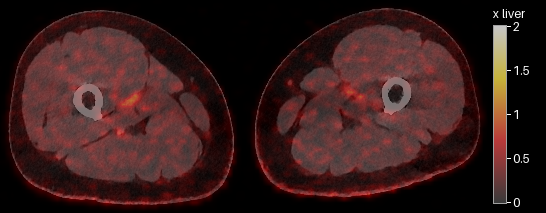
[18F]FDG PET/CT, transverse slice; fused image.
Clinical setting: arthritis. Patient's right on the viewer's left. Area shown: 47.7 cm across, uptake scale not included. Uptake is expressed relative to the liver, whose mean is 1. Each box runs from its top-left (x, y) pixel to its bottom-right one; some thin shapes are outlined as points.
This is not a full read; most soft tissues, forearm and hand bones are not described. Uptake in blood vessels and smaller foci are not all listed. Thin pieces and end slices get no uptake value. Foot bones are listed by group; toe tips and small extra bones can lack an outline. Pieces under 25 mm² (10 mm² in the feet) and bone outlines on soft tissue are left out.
Thigh level.
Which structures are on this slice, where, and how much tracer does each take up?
Left femur, (382, 76) to (412, 113), mean uptake 0.1 times the liver's. The right femur is at (73, 82) to (103, 119), mean uptake 0.2 times the liver's.